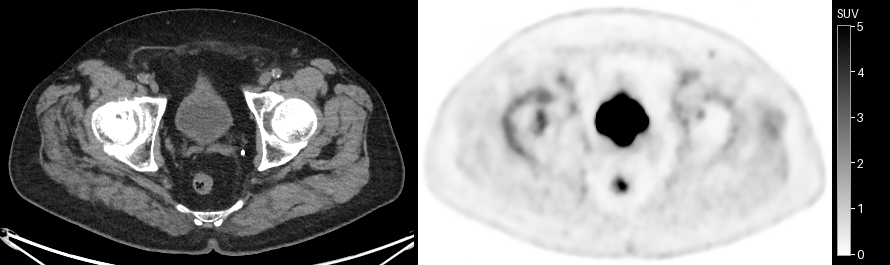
[18F]FDG PET/CT, axial view; CT on the left, PET in inverted gray scale on the right.
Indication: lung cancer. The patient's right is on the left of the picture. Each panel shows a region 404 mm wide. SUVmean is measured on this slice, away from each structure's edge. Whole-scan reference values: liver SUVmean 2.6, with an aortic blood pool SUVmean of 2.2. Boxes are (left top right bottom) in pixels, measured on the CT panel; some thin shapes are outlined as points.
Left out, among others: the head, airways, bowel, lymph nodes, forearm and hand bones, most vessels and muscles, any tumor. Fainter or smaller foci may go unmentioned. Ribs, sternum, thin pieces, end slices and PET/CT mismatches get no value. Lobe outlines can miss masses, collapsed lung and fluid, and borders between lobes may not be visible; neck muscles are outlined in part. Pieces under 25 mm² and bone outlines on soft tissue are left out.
Pelvis.
Anatomy and uptake:
Bladder: (176 82 231 143); peak above the display maximum of SUV 5
Left external iliac or femoral artery: (271 69 281 78)
Right external iliac or femoral artery: (138 74 147 83)
Left external iliac or femoral vein: (258 72 270 85)
Right external iliac or femoral vein: (149 80 158 92)
Left gluteus maximus: (231 165 366 232); mean SUV 0.7
Right gluteus maximus: outline 53,164 131,187 173,210 181,218 182,227 175,232 165,231 80,196 51,177 49,168; mean SUV 0.7
Left gluteus medius: (316 113 360 170); mean SUV 1.2
Right gluteus medius: (40 108 78 165); mean SUV 0.8
Left gluteus minimus: outline 332,103 337,106 334,134 312,159 305,159 306,151 323,130; mean SUV 0.9
Right gluteus minimus: outline 76,110 87,135 113,162 91,155 73,135 71,124; mean SUV 1.3
Left iliopsoas muscle: (278 68 323 95); mean SUV 0.7
Right iliopsoas muscle: (90 67 136 96); mean SUV 0.9
Left pelvic bone around the acetabulum: (245 92 306 170); mean SUV 1.0
Right iliac bone and acetabulum: (106 97 165 171); mean SUV 0.8
Sacrum: outline 239,202 241,206 224,216 219,225 212,221 197,224 191,213 177,209 179,205 192,212 221,212; mean SUV 0.5
Left femur: (271 97 316 142); mean SUV 0.5
Right femur: (92 101 136 144); mean SUV 1.5
There is increased uptake outside the named organs at (200 181 207 189) (peak above the display maximum of SUV 5).